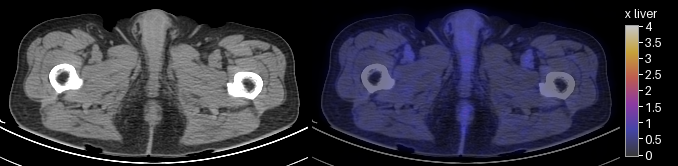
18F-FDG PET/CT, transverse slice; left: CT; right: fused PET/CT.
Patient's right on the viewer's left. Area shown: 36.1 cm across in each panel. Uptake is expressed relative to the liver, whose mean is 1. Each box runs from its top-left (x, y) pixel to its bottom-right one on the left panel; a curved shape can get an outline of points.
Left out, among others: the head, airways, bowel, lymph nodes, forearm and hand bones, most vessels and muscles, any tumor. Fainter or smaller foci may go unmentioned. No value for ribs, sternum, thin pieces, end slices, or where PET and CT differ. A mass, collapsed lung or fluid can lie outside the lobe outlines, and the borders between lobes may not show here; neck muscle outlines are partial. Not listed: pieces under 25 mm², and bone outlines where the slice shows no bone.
Level of the upper thighs, below the pelvic bones.
Structures:
- Left gluteus maximus: (184, 109) to (257, 143); mean uptake 0.3 times the liver's
- Right gluteus maximus: (43, 104) to (116, 138); mean uptake 0.3 times the liver's
- Left femur: (228, 71) to (262, 99); mean uptake 0.2 times the liver's
- Right femur: (49, 63) to (82, 92); mean uptake 0.2 times the liver's